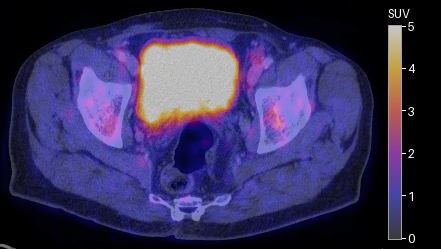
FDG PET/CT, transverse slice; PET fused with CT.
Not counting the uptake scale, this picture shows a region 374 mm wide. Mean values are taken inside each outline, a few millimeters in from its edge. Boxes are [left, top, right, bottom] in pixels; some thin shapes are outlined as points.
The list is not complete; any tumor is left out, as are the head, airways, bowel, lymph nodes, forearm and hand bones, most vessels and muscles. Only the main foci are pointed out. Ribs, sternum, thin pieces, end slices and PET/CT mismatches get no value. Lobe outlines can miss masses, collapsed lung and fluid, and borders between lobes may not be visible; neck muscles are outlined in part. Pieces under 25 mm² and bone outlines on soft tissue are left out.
Pelvis.
Structures:
- Bladder: [137, 38, 238, 121]; peak above the display maximum of SUV 5
- Left external iliac or femoral artery: [262, 57, 272, 68]
- Right external iliac or femoral artery: [116, 50, 126, 60]
- Left external iliac or femoral vein: [247, 63, 261, 85]
- Right external iliac or femoral vein: [125, 55, 138, 74]
- Left gluteus maximus: [224, 152, 344, 219]; mean SUV 0.8
- Right gluteus maximus: [33, 144, 152, 219]; mean SUV 0.8
- Left gluteus medius: outline 342,78 349,78 354,84 357,108 354,122 341,143 340,153 318,159 299,157 301,150 314,146 330,133 335,120 336,87; mean SUV 0.8
- Right gluteus medius: [27, 70, 63, 148]; mean SUV 0.8
- Left gluteus minimus: outline 325,75 332,78 328,120 311,142 289,151 290,144 315,113; mean SUV 0.9
- Right gluteus minimus: [53, 70, 89, 136]; mean SUV 1.0
- Left iliopsoas muscle: [264, 52, 317, 83]; mean SUV 0.9
- Right iliopsoas muscle: [70, 44, 124, 82]; mean SUV 0.9
- Left iliac bone and acetabulum: [255, 75, 311, 153]; mean SUV 1.4
- Right iliac bone and acetabulum: [78, 67, 131, 146]; mean SUV 1.5
- Sacrum: outline 150,194 167,203 194,197 207,204 222,195 229,195 229,200 223,205 213,203 205,206 197,220 192,217 195,206 179,206 183,217 176,220 172,217 172,209 164,203 150,200; mean SUV 1.0